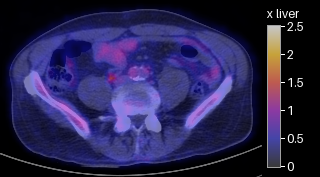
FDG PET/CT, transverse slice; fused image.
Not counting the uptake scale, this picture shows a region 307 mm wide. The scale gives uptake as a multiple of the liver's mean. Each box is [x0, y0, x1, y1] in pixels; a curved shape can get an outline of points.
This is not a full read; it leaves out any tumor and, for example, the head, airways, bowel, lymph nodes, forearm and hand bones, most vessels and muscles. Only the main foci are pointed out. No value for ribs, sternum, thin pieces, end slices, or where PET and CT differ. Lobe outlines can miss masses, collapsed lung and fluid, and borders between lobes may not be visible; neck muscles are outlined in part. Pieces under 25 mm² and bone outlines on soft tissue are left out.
Level of the iliac crests.
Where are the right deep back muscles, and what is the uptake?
At [90, 130, 133, 159]; mean uptake 0.4 times the liver's.
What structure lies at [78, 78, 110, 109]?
Right psoas, mean uptake 0.3 times the liver's.
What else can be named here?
Right gluteus medius: outline 38,101 44,102 59,112 71,127 67,128 60,125 44,113 38,107
Right common iliac artery: [130, 69, 137, 77]
Left ilium: outline 226,78 230,78 231,83 222,99 192,127 186,125 189,116; mean uptake 0.7 times the liver's
Left common iliac artery: [140, 69, 147, 79]
Vertebrae (parts of two levels): [113, 99, 160, 131] and [99, 116, 111, 120] and [121, 123, 128, 131] and [146, 123, 155, 130]
Left deep back muscles: [143, 128, 185, 156]; mean uptake 0.4 times the liver's
Left psoas: [158, 71, 186, 105]; mean uptake 0.3 times the liver's
Right iliacus: [59, 100, 75, 110]
Right ilium: outline 31,71 37,73 44,89 54,100 85,122 88,129 85,137 80,135 59,110 27,90 24,79; mean uptake 0.7 times the liver's